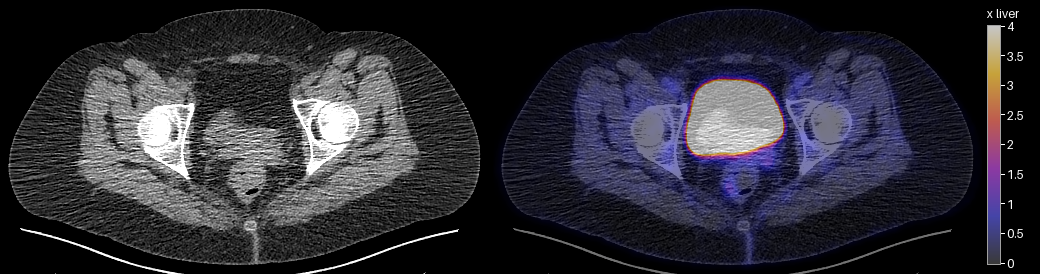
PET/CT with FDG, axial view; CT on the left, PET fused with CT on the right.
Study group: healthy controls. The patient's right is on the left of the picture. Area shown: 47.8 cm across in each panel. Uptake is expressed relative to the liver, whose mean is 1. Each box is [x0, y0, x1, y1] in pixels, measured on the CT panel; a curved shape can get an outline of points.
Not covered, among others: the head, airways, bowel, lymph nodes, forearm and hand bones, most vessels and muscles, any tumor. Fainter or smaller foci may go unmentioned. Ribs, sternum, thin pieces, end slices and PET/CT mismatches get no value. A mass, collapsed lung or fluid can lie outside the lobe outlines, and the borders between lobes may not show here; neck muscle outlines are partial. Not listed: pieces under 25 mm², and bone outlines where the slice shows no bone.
Pelvis.
| Structure | Location | Uptake |
|---|---|---|
| urinary bladder | [205, 109, 241, 143] | peak above 4 times the liver's mean, the top of the scale |
| left external iliac or femoral artery | [310, 72, 318, 80] | - |
| right external iliac or femoral artery | [168, 78, 177, 84] | - |
| left external iliac or femoral vein | [301, 76, 311, 88] | - |
| right external iliac or femoral vein | [176, 81, 189, 92] | - |
| left gluteus maximus | outline 402,135 411,142 414,150 411,166 406,171 307,220 298,223 279,223 276,220 276,207 291,202 308,187 324,179 377,158 | mean uptake 0.2 times the liver's |
| right gluteus maximus | outline 90,142 113,161 146,172 162,184 194,196 220,213 223,225 220,228 193,225 99,185 82,169 82,159 | mean uptake 0.2 times the liver's |
| left gluteus medius | [372, 89, 401, 152] | mean uptake 0.3 times the liver's |
| right gluteus medius | [82, 85, 115, 154] | mean uptake 0.4 times the liver's |
| left gluteus minimus | [359, 85, 375, 143] | mean uptake 0.3 times the liver's |
| right gluteus minimus | [113, 112, 138, 151] | - |
| left iliopsoas | [310, 65, 344, 98] | mean uptake 0.3 times the liver's |
| right iliopsoas | [139, 70, 180, 101] | mean uptake 0.3 times the liver's |
| left hip bone around the acetabulum | outline 310,98 324,102 318,121 317,117 312,121 315,135 320,138 321,132 329,138 340,136 348,140 344,141 346,144 338,154 307,174 310,145 293,108 293,99 | mean uptake 0.4 times the liver's |
| right hip bone around the acetabulum | [144, 104, 194, 177] | mean uptake 0.5 times the liver's |
| coccyx or lowest sacrum | [244, 221, 255, 229] | - |
| left femur | [317, 101, 359, 143] | mean uptake 0.2 times the liver's |
| right femur | [136, 111, 172, 146] | mean uptake 0.2 times the liver's |
Increased uptake in or close to the urinary bladder lies at [192, 79, 291, 156]; peak above 4 times the liver's mean, the top of the scale. The bladder's area of uptake on PET is larger than its outline on the CT.